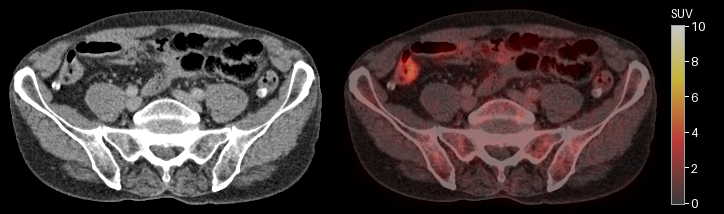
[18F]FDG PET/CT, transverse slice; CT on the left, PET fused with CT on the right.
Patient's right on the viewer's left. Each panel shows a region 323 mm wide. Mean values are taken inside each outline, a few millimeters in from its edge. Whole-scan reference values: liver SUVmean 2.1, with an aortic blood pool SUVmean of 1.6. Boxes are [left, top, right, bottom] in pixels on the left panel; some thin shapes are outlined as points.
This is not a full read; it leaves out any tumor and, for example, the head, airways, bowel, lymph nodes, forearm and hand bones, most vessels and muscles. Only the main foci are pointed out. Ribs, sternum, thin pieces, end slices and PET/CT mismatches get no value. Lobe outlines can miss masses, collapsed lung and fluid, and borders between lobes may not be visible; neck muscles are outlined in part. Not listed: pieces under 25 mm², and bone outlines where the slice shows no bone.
Pelvis.
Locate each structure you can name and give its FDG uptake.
Outlined structures:
Left iliac artery: [191, 88, 204, 99]
Right iliac artery: [126, 85, 137, 96]
Left iliac vein: [174, 89, 201, 110]
Right iliac vein: [126, 95, 141, 111]
Left deep back muscles: [172, 168, 207, 194]; SUVmean about 0.6
Right deep back muscles: [125, 165, 159, 193]; SUVmean about 0.7
Left gluteus maximus: [240, 166, 274, 184]; SUVmean about 0.5
Right gluteus maximus: [61, 165, 94, 181]; SUVmean about 0.6
Left gluteus medius: outline 311,92 314,94 313,110 293,145 278,158 264,164 246,164 249,151; SUVmean about 0.8
Right gluteus medius: outline 18,102 30,106 84,149 88,161 85,164 69,161 43,147 21,113; SUVmean about 0.7
Left psoas: [205, 85, 245, 117]; SUVmean about 0.7
Left iliacus: outline 286,82 285,99 278,110 250,127 237,125 238,120 276,97; SUVmean about 0.8
Right psoas: [86, 83, 124, 117]; SUVmean about 0.6
Right iliacus: outline 45,89 50,94 52,103 68,106 91,118 96,124 85,127 69,121 52,107 43,94; SUVmean about 0.6
Left ilium: outline 299,59 306,62 314,74 306,96 297,106 279,115 249,145 234,178 215,192 213,168 232,138 233,128 254,130 281,109 289,95 293,67; SUVmean about 1.3
Right ilium: outline 26,65 33,70 37,89 50,110 81,130 100,128 103,146 119,168 119,189 109,187 93,170 86,150 76,139 21,98 15,90 14,77; SUVmean about 1.2
Sacrum: [101, 127, 231, 181]; SUVmean about 1.4
Vertebra: [133, 99, 198, 121]; SUVmean about 1.5
Further areas of uptake in the abdomen or pelvis: [70, 63, 79, 78]; peak SUV 4.7 in this picture.